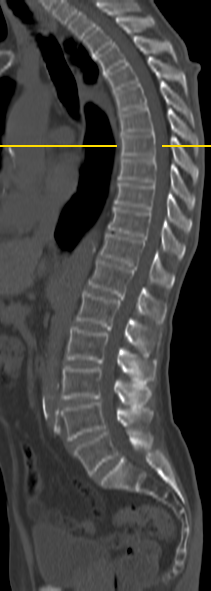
Sagittal CT along the spine; the yellow line, broken over the vertebra, marks the level of the next picture.
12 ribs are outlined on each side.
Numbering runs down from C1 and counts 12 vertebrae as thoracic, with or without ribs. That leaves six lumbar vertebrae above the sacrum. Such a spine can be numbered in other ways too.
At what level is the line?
The line runs through the body of T8.
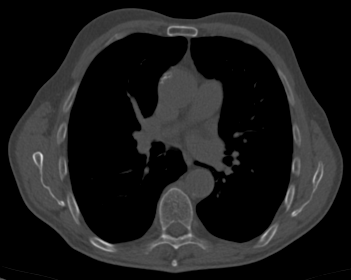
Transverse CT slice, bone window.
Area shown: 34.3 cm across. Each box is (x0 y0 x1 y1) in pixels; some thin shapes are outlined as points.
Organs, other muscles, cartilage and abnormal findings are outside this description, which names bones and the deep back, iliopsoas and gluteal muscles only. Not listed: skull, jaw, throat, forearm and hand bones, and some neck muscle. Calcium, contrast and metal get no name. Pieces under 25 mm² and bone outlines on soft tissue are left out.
Part of T7: (172 260 176 265). T8: outline 171,188 181,189 190,200 190,232 207,240 210,250 193,242 178,247 162,242 147,253 143,252 142,245 162,235 160,200. Left rib 4 at (279 71 293 105). Left rib 5 at (293 125 299 145). Left rib 6: (293 159 299 175). The left rib 7 is at (285 186 293 210). Left rib 8 at (254 225 276 247). The right rib 4 is at (63 86 76 111). Right rib 5 at (57 123 65 144). The right rib 6 is at (59 159 65 179). Right rib 7: (68 194 79 224). Right rib 8: (90 237 116 252). Sternum at (167 25 197 36). The left scapula is at (291 163 323 216). Right scapula at (32 151 64 205). Left paraspinal muscles: (180 246 218 261). Right paraspinal muscles: (145 246 170 262).